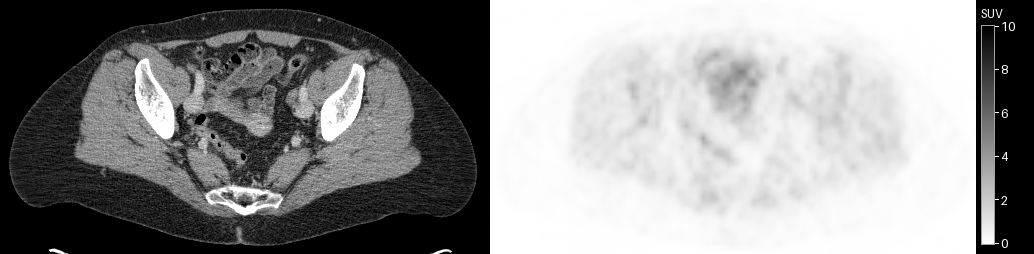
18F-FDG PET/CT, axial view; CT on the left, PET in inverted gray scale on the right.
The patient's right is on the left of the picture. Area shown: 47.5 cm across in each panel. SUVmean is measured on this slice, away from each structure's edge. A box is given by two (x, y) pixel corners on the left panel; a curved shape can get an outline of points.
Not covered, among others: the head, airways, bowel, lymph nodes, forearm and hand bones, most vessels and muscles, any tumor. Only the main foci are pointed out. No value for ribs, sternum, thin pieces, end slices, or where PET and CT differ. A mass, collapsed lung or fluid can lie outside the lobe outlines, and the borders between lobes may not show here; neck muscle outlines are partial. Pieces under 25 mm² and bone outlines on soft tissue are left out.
The slice passes through the pelvis.
Left external iliac artery at (299, 84)-(306, 100). Right external iliac artery: (194, 70)-(204, 93). Left external iliac vein at (296, 100)-(312, 117). The right external iliac vein is at (184, 93)-(202, 112), SUVmean 1.0. Left gluteus maximus, outline (401, 139) (405, 139) (415, 153) (414, 165) (405, 171) (338, 186) (300, 208) (292, 209) (286, 205) (287, 196) (296, 184) (318, 167), SUVmean 1.0. Right gluteus maximus, outline (89, 132) (117, 136) (138, 149) (165, 156) (191, 176) (205, 198) (205, 208) (196, 208) (168, 186) (151, 178) (87, 157) (82, 151) (82, 141), SUVmean 1.0. The left gluteus medius is at (336, 72)-(409, 152), SUVmean 1.2. Right gluteus medius outline (104, 64) (112, 67) (112, 91) (121, 108) (131, 116) (140, 134) (155, 146) (128, 134) (101, 134) (87, 129) (84, 121) (86, 96) (96, 72): SUVmean 1.0. Left gluteus minimus, outline (373, 70) (383, 75) (379, 105) (360, 128) (349, 132) (363, 109) (367, 79), SUVmean 1.1. Right gluteus minimus, outline (122, 61) (131, 64) (132, 97) (149, 129) (133, 117) (119, 95) (116, 73), SUVmean 0.9. Left iliopsoas (307, 52)-(363, 101): SUVmean 1.2. Right iliopsoas, (135, 47)-(188, 101), SUVmean 1.2. Left ilium, (321, 64)-(365, 140), SUVmean 1.7. Right ilium, (135, 59)-(174, 138), SUVmean 1.5. Sacrum, (206, 186)-(282, 214), SUVmean 1.2.
There is increased uptake at (244, 69)-(255, 79) and (233, 79)-(239, 88) (highest among them: peak SUV 4.9 in this picture).